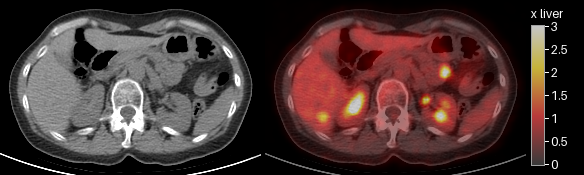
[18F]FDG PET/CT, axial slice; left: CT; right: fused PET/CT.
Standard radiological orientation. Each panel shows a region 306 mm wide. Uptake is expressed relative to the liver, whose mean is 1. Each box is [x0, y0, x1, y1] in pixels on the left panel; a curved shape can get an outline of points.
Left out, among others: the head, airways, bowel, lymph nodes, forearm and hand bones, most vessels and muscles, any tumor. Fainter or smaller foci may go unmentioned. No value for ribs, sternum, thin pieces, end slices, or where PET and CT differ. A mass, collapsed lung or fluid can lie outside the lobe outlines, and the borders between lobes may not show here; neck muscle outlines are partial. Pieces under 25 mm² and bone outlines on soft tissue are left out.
The slice passes through the abdomen.
On this slice:
Gallbladder: [55, 53, 72, 67]
Left kidney: [157, 93, 191, 130]; mean uptake 1.4 times the liver's
Right kidney: [72, 85, 104, 125]; mean uptake 2.4 times the liver's
Liver: [27, 30, 81, 131] and [84, 29, 168, 49]; mean uptake on this slice 1.0 times the whole liver's mean away from the focus
Pancreas: outline 132,49 150,49 162,53 172,64 172,69 161,74 156,70 154,61 145,53 124,60 120,57; mean uptake 0.7 times the liver's
Spleen: [193, 87, 231, 134]; mean uptake 0.7 times the liver's
Stomach: [163, 34, 217, 61]; mean uptake 0.5 times the liver's; within 1 cm of its outline or inside it: peak uptake 2.8 times the liver's mean
Aorta: [128, 61, 145, 79]; mean uptake 0.7 times the liver's
Inferior vena cava: [105, 63, 119, 76]
Left deep back muscles: [133, 127, 181, 152]; mean uptake 0.3 times the liver's
Right deep back muscles: [72, 129, 121, 153]; mean uptake 0.4 times the liver's
Vertebrae (parts of two levels): [107, 79, 143, 131] and [117, 122, 138, 147]; mean uptake 0.8 times the liver's
Right ribs: [37, 46, 46, 56] and [23, 64, 29, 75] and [23, 96, 27, 109] and [78, 128, 92, 134] and [51, 132, 63, 139]
Left ribs: [223, 47, 232, 57] and [235, 75, 240, 85] and [228, 102, 235, 116] and [163, 127, 178, 134] and [193, 134, 206, 141]
On PET there is increased uptake at [158, 97, 163, 102] and [170, 110, 180, 120], in or next to the left kidney (brightest of these: peak over 3 x liver, where the scale ends). On PET there is increased uptake at [81, 94, 97, 114], in or next to the right kidney (peak over 3 x liver, where the scale ends).
There is a focus of increased uptake over the liver (peak uptake 2.2 times the liver's mean), at [56, 115, 60, 118].
There is increased uptake at [176, 69, 184, 77] (peak over 3 x liver, where the scale ends).